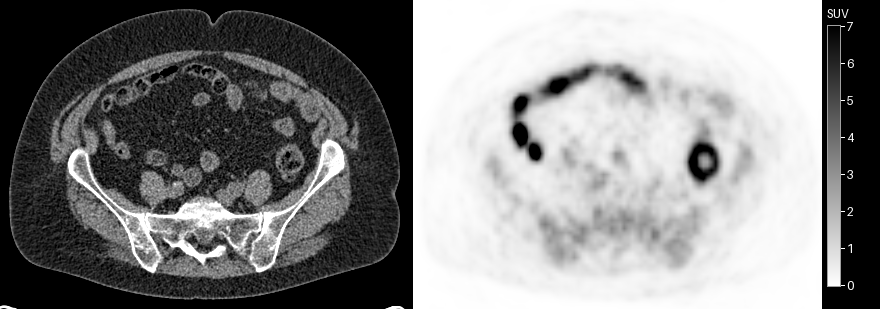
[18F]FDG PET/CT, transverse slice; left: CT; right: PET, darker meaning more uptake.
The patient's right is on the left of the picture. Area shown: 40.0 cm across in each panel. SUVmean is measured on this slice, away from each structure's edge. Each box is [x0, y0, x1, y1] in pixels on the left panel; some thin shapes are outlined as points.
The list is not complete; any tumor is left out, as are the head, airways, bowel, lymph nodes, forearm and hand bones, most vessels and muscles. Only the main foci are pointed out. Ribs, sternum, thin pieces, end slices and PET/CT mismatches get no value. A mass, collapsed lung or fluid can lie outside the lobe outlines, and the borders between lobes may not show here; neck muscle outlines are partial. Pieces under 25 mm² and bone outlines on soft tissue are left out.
The slice passes through the pelvis.
Left iliac artery at [228, 182, 244, 195]. Right iliac artery: [171, 180, 181, 187]. Left iliac vein at [216, 190, 235, 206]. Right iliac vein: [167, 187, 181, 198]. Left deep back muscles, [208, 257, 246, 276], SUVmean about 0.7. Right deep back muscles, [162, 254, 198, 275], SUVmean about 0.8. The left gluteus maximus is at [281, 236, 327, 263], SUVmean about 0.5. The right gluteus maximus is at [104, 245, 132, 263]. The left gluteus medius is at [282, 170, 349, 246], SUVmean about 0.7. Right gluteus medius outline 68,180 77,183 117,220 129,240 127,246 114,243 85,226 76,216 68,201: SUVmean about 0.8. The left psoas is at [244, 171, 270, 202], SUVmean about 1.1. Left iliacus, outline 316,162 314,178 303,195 287,206 271,209 271,203 304,181, SUVmean about 0.8. The right psoas is at [141, 173, 166, 201], SUVmean about 0.9. The right iliacus is at [110, 191, 141, 209]. The left ilium is at outline 325,139 334,140 340,147 343,167 295,211 281,233 274,263 258,272 250,261 251,245 261,235 265,211 286,210 304,195 315,178, SUVmean about 2.1. The right ilium is at outline 81,147 86,148 90,172 101,190 124,210 144,214 147,232 161,256 154,272 139,263 131,249 127,231 116,214 68,170 71,153, SUVmean about 2.1. Sacrum [144, 200, 261, 264]: SUVmean about 2.4.
Further areas of uptake in the abdomen or pelvis: [99, 94, 129, 160], [274, 140, 305, 182], [127, 66, 181, 96] and [205, 71, 230, 91]; brightest of these: peak over SUV 7, where the scale ends.